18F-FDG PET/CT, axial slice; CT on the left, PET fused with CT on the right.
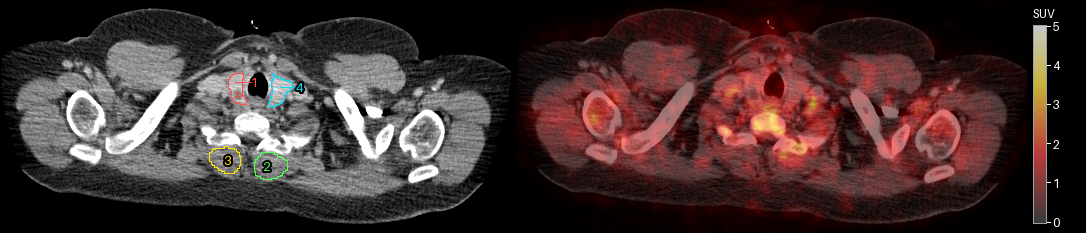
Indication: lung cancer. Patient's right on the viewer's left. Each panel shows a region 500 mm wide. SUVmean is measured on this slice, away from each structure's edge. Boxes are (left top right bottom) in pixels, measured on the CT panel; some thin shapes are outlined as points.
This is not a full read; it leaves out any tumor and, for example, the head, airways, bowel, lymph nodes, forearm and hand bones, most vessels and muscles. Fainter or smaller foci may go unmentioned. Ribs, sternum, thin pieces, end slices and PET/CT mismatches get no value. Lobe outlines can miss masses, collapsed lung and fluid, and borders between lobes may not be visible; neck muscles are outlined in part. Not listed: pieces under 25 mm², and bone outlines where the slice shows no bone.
Lower neck and top of the chest.
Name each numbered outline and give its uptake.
1: right thyroid lobe, SUVmean about 1.5
2: left deep back muscles, SUVmean about 1.3
3: right deep back muscles, SUVmean about 0.8
4: left thyroid lobe, SUVmean about 1.2
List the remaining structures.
Left clavicle: outline 337,89 343,90 353,101 363,121 364,135 372,145 374,158 382,158 381,162 373,161 365,153 334,98; SUVmean about 0.9
Right clavicle: outline 172,82 177,83 177,91 148,135 129,150 109,151 106,138 133,127; SUVmean about 1.0
Left humerus: (399 109 443 163); SUVmean about 1.2
Right humerus: (67 90 105 141); SUVmean about 1.6
Left scapula: (373 126 393 159) and (409 163 437 182); SUVmean about 1.2
Right scapula: (71 141 99 163); SUVmean about 1.0
Vertebrae (parts of two levels): (235 113 269 130) and (258 131 291 153) and (207 133 238 146); SUVmean about 2.3
Right rib: (202 127 214 134)
Left rib: (282 135 307 147)